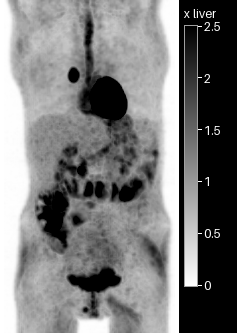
FDG PET maximum intensity projection (MIP), seen from the front, shoulders to thighs, in inverted gray scale.
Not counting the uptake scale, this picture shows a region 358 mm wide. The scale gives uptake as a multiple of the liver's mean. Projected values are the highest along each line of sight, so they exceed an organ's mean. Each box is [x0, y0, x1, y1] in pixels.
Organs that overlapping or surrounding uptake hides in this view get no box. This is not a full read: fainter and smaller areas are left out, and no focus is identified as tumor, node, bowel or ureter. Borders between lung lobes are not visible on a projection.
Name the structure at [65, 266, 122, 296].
Bladder, peak above the display maximum of 2.5 x liver.
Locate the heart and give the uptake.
At [70, 70, 126, 122]; peak above the display maximum of 2.5 x liver.
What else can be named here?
Left kidney: [103, 134, 144, 182]; peak above the display maximum of 2.5 x liver
Right kidney: [46, 140, 81, 200]; peak above the display maximum of 2.5 x liver
Focal uptake in the right lung field, in or next to the lower lobe of the right lung, at [67, 66, 80, 83]: peak above the display maximum of 2.5 x liver. An area of increased uptake lies in the chest, near the midline, covering [82, 8, 94, 77]; peak above the display maximum of 2.5 x liver. A focus of increased uptake lies in the region below the hip bones, near the midline, at [91, 311, 98, 317]; up to 2.3 x liver. There is a focus of increased uptake over the right paraspinal muscles (up to 1.6 x liver), at [79, 61, 84, 73]. Focal uptake over the left paraspinal muscles, at [104, 64, 113, 75]: up to 1.5 x liver.
Further increased uptake at [110, 178, 143, 202], [82, 181, 106, 198] and [71, 214, 83, 225] (brightest of these: peak above the display maximum of 2.5 x liver) lies outside the named organs, though on this projection it may overlap them. There is also increased uptake at [36, 191, 69, 248], [63, 178, 78, 197] and [77, 158, 87, 177] on this projection (brightest of these: peak above the display maximum of 2.5 x liver).